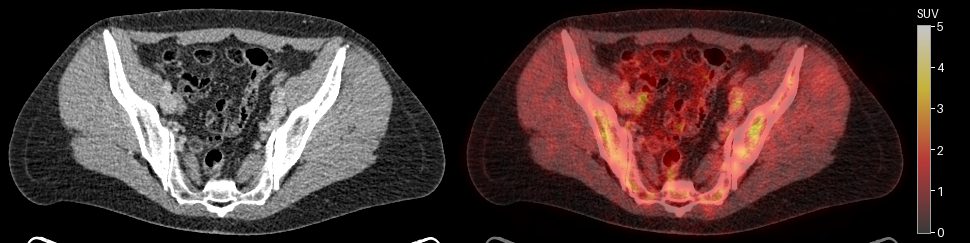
FDG PET/CT, axial slice; CT on the left, PET fused with CT on the right.
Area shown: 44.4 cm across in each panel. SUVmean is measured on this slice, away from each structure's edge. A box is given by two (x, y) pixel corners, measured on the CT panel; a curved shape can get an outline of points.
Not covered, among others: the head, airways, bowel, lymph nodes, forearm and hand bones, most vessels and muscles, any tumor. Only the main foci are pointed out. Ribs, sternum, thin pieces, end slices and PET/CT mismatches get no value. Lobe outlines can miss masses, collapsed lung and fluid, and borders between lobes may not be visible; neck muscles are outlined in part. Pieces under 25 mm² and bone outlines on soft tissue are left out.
Pelvis.
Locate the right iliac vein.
At (161, 94)-(176, 111).
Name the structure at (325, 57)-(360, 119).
Left gluteus minimus, SUVmean 1.3.
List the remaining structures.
Left iliopsoas: (283, 43)-(337, 106); SUVmean 1.2
Sacrum: outline (272, 135) (271, 176) (274, 187) (272, 183) (270, 193) (262, 203) (240, 202) (220, 216) (200, 202) (180, 203) (172, 194) (168, 185) (171, 138) (180, 179) (189, 191) (199, 194) (209, 181) (233, 181) (236, 190) (245, 194) (260, 183) (268, 160) (266, 144); SUVmean 2.0
Right gluteus minimus: outline (95, 43) (102, 44) (106, 82) (125, 111) (125, 119) (121, 119) (95, 93) (91, 77); SUVmean 1.0
Left gluteus maximus: outline (363, 140) (374, 143) (374, 156) (367, 165) (320, 183) (280, 210) (266, 208) (269, 198) (309, 161); SUVmean 0.8
Right gluteus maximus: outline (74, 135) (96, 138) (130, 155) (162, 184) (176, 201) (177, 210) (169, 210) (125, 180) (78, 159) (71, 148); SUVmean 0.9
Left iliac artery: (277, 86)-(283, 99)
Right iliac artery: (163, 81)-(171, 93)
Right gluteus medius: (60, 49)-(137, 148); SUVmean 1.2
Right iliopsoas: (118, 37)-(162, 102); SUVmean 1.2
Left gluteus medius: (311, 58)-(388, 150); SUVmean 1.3
Right ilium: outline (104, 31) (113, 38) (123, 76) (131, 90) (154, 107) (160, 125) (167, 129) (168, 170) (165, 179) (158, 176) (144, 157) (131, 117) (112, 93); SUVmean 2.1
Left ilium: outline (341, 47) (345, 53) (336, 97) (314, 123) (299, 156) (279, 177) (275, 187) (272, 166) (275, 134) (297, 107) (310, 101) (320, 90); SUVmean 2.2
Left iliac vein: (271, 98)-(285, 117)